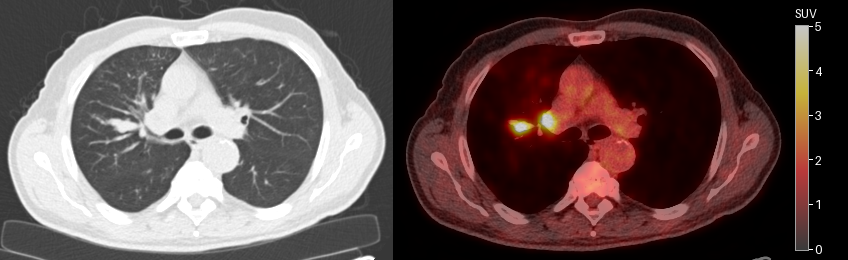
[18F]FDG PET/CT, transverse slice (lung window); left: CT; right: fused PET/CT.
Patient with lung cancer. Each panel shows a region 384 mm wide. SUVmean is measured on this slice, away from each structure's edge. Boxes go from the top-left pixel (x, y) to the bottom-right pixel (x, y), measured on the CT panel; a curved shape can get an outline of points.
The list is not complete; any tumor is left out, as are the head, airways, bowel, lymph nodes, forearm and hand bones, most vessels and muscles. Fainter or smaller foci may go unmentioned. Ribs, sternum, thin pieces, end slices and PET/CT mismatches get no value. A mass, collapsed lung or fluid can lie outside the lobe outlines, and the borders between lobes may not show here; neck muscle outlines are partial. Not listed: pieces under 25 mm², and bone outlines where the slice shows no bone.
The slice passes through the chest.
Outlined structures:
Left lower lobe: (221, 140) to (311, 206); SUVmean 0.4
Right lower lobe: (95, 141) to (190, 211); SUVmean 0.4
Left upper lobe: (185, 38) to (322, 162); SUVmean 0.3
Right upper lobe: (71, 46) to (180, 188); SUVmean 0.6
Aorta: (201, 140) to (237, 173) and (163, 66) to (196, 97); SUVmean 1.8
Pulmonary artery: (189, 92) to (242, 136) and (155, 123) to (168, 129); SUVmean 2.0
Left deep back muscles: (201, 214) to (242, 234); SUVmean 0.8
Right deep back muscles: (152, 215) to (191, 236); SUVmean 0.9
Left scapula: outline (355, 134) (361, 136) (359, 145) (343, 156) (334, 179) (310, 199) (313, 191) (323, 186) (338, 168) (346, 142)
Right scapula: outline (39, 152) (47, 156) (65, 194) (73, 202) (87, 209) (90, 215) (62, 195) (55, 177) (35, 160) (34, 157)
Sternum: (172, 30) to (208, 45)
Vertebrae (parts of two levels): (177, 163) to (217, 196) and (178, 197) to (190, 206) and (201, 200) to (211, 206) and (178, 204) to (214, 223)
Right ribs: (69, 66) to (91, 103) and (63, 137) to (76, 180) and (158, 185) to (179, 210) and (98, 204) to (132, 223)
Left ribs: (291, 43) to (319, 77) and outline (326, 124) (328, 139) (324, 159) (316, 176) (312, 179) (315, 157) and (215, 188) to (221, 199) and (254, 204) to (288, 219)
There is a focus of increased uptake in the chest, right of the midline (peak above SUV 5, the top of the scale), at (141, 112) to (158, 130). There is a focus of increased uptake in the right lung field, in or next to the right upper lobe (peak above SUV 5, the top of the scale), at (114, 120) to (133, 134).